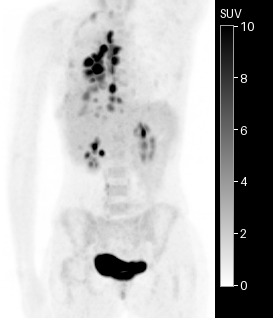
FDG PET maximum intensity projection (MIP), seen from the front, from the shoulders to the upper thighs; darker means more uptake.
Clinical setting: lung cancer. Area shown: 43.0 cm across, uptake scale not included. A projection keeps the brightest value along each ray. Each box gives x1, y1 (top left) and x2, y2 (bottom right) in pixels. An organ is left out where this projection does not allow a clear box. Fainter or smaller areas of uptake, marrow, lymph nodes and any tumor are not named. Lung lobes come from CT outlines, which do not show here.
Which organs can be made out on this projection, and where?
From top to bottom:
Spleen: x1=138 y1=101 x2=177 y2=137; projected value about SUV 1.7
Left kidney: x1=131 y1=113 x2=158 y2=165; peak above SUV 10, the top of the scale
Right kidney: x1=78 y1=132 x2=105 y2=174; peak above SUV 10, the top of the scale
Urinary bladder: x1=92 y1=253 x2=145 y2=282; peak above SUV 10, the top of the scale
An area of increased uptake lies in the chest, right of the midline, covering x1=81 y1=31 x2=122 y2=111; peak above SUV 10, the top of the scale. Focal uptake in the chest, right of the midline, at x1=89 y1=11 x2=97 y2=20: peak SUV 4.3 in this picture. There is a focus of increased uptake in the lower neck or upper chest, near the midline (peak SUV 3.3 in this picture), at x1=108 y1=10 x2=113 y2=18. There is a focus of increased uptake over the right upper lobe (peak SUV 3.1 in this picture), at x1=68 y1=62 x2=73 y2=68.
Further areas of uptake project over the abdomen or pelvis at x1=135 y1=260 x2=147 y2=273; peak above SUV 10, the top of the scale.